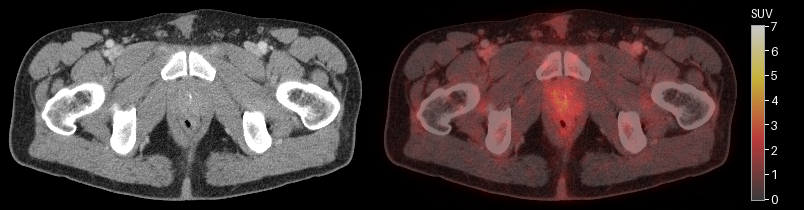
PET/CT with FDG, transverse slice; left: CT; right: fused PET/CT.
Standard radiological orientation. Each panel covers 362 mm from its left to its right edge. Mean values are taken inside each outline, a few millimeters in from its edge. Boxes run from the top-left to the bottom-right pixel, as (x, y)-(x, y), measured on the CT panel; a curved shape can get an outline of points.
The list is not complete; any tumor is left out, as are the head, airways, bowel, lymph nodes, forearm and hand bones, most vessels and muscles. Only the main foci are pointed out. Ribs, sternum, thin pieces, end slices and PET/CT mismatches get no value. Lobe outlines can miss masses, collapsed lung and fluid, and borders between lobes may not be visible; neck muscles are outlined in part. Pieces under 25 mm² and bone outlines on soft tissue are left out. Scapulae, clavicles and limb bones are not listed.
Pelvis.
The left gluteus maximus is at (208, 131)-(336, 184), SUVmean 0.6. Right gluteus maximus, (37, 134)-(168, 184), SUVmean 0.5. Left iliopsoas (269, 51)-(301, 76): SUVmean 0.7. Right iliopsoas, (74, 51)-(104, 76), SUVmean 0.7. The left hip bone is at (243, 111)-(270, 152) and (189, 51)-(214, 81), SUVmean 1.1. Right hip bone (111, 108)-(136, 153) and (162, 51)-(185, 79): SUVmean 1.1.